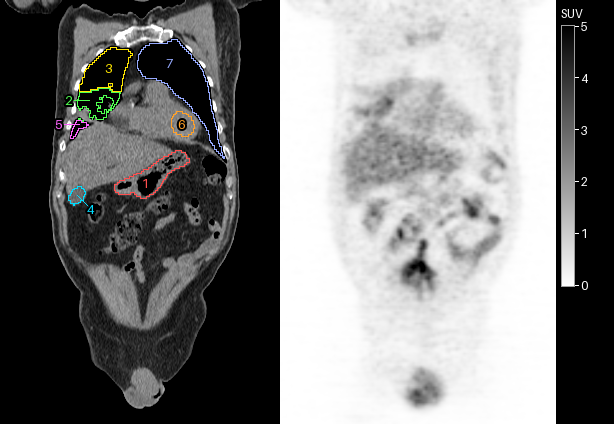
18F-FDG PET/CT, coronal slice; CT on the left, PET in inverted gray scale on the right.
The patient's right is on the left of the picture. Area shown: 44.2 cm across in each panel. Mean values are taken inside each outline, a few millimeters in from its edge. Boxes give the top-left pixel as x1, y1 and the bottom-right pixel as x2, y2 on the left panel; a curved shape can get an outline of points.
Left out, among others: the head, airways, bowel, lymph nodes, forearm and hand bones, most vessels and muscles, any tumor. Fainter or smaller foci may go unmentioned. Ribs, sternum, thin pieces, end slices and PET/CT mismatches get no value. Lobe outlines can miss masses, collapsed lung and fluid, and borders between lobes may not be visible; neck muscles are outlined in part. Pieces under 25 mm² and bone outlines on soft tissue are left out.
The plane lies in the front part of the trunk.
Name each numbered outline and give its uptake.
1: stomach, SUVmean 1.4
2: right middle lobe, SUVmean 1.3
3: right upper lobe, SUVmean 0.5
4: gallbladder, SUVmean 1.5
5: right lower lobe
6: left ventricle, SUVmean 1.4
7: left upper lobe, SUVmean 0.3
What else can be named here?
Liver: x1=64 y1=122 x2=171 y2=194; SUVmean 2.1
Myocardium: x1=159 y1=103 x2=199 y2=140; SUVmean 1.2
Right atrium: x1=111 y1=90 x2=133 y2=125; SUVmean 1.3
Right ventricle: x1=131 y1=86 x2=172 y2=140; SUVmean 1.5
Pulmonary artery: x1=147 y1=81 x2=164 y2=87
Sternum: x1=125 y1=24 x2=161 y2=46
Right ribs: x1=114 y1=38 x2=116 y2=42 and x1=96 y1=49 x2=101 y2=55 and x1=82 y1=64 x2=87 y2=72 and x1=74 y1=81 x2=78 y2=91 and x1=71 y1=103 x2=75 y2=113 and x1=67 y1=122 x2=70 y2=128 and x1=60 y1=141 x2=64 y2=149 and x1=60 y1=169 x2=63 y2=177
Left ribs: x1=169 y1=30 x2=172 y2=37 and x1=186 y1=45 x2=192 y2=52 and x1=199 y1=60 x2=204 y2=67 and x1=206 y1=77 x2=211 y2=85 and x1=212 y1=101 x2=215 y2=112 and x1=218 y1=122 x2=221 y2=134 and x1=222 y1=144 x2=228 y2=157
A focus of increased uptake lies in the right lung field, in or next to the right middle lobe, at x1=106 y1=99 x2=111 y2=106; peak SUV 3.4 in this picture.
Further areas of uptake in the abdomen or pelvis: x1=127 y1=261 x2=146 y2=275; peak above SUV 5, the top of the scale.